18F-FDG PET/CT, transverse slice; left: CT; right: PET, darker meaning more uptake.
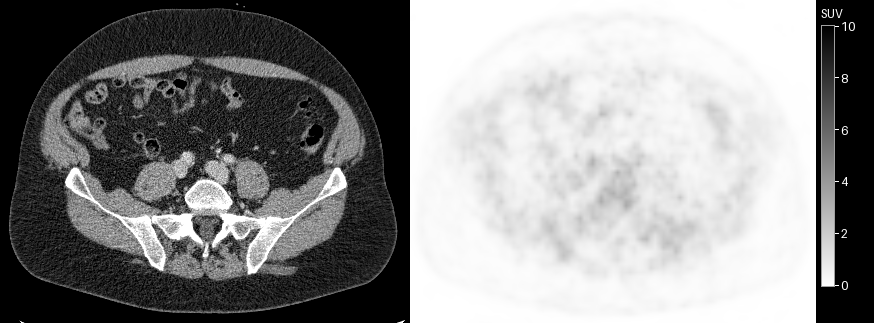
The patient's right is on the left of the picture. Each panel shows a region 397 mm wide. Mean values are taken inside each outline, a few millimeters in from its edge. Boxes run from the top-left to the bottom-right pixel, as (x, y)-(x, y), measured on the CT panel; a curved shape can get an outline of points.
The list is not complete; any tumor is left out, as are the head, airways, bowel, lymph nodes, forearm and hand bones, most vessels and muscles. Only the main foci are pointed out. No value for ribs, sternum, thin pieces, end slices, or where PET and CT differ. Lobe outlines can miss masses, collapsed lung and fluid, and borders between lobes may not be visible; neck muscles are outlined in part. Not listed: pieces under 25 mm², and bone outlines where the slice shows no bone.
Pelvic level.
Structures:
- Left iliac artery: (222, 154)-(233, 162)
- Right iliac artery: (180, 152)-(193, 162)
- Left iliac vein: (205, 160)-(229, 184); SUVmean 2.1
- Right common iliac vein: (173, 160)-(187, 177)
- Left deep back muscles: (210, 243)-(243, 277); SUVmean 0.6
- Right deep back muscles: (168, 243)-(199, 276); SUVmean 0.7
- Left gluteus maximus: (273, 266)-(292, 273)
- Left gluteus medius: (273, 192)-(344, 259); SUVmean 1.0
- Right gluteus medius: (67, 194)-(139, 251); SUVmean 1.0
- Left iliacus: (262, 168)-(329, 213); SUVmean 0.8
- Left psoas: (234, 161)-(267, 196); SUVmean 1.1
- Right psoas: (136, 163)-(175, 199); SUVmean 1.4
- Right iliacus: (88, 178)-(147, 214); SUVmean 0.7
- Left ilium: outline (334, 168) (340, 169) (346, 187) (299, 214) (276, 238) (256, 271) (248, 273) (248, 246) (265, 220) (268, 217) (286, 218) (300, 211) (321, 193); SUVmean 1.7
- Right ilium: outline (73, 168) (78, 169) (90, 193) (103, 205) (125, 217) (147, 215) (150, 218) (156, 239) (163, 246) (163, 270) (151, 265) (139, 240) (121, 220) (67, 187) (65, 181); SUVmean 1.7
- Sacrum: outline (167, 214) (189, 214) (192, 230) (206, 242) (207, 254) (204, 254) (205, 246) (194, 241) (189, 234) (178, 239) (170, 237) (151, 219) (153, 215) and (213, 214)-(264, 247); SUVmean 1.6
- Vertebra: (185, 180)-(232, 208); SUVmean 2.5